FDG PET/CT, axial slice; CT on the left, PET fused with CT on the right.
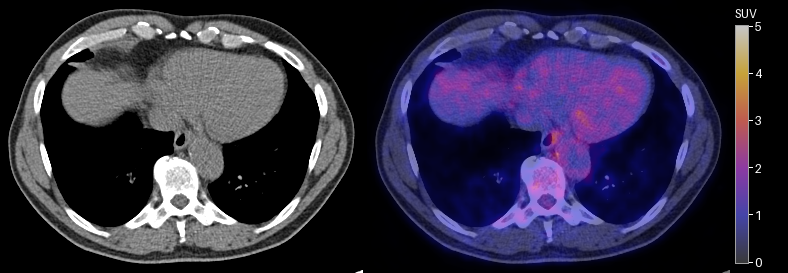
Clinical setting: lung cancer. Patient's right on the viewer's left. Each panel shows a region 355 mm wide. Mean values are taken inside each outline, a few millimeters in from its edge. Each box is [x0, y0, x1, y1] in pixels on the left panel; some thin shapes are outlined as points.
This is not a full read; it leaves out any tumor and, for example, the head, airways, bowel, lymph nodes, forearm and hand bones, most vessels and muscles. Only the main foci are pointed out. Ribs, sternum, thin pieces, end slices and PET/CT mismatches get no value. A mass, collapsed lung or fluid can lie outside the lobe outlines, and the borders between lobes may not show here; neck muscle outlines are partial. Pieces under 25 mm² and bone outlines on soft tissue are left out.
Lower chest and upper abdomen.
Structures:
- Liver: [64, 72, 135, 121]; SUVmean about 1.6
- Left lower lobe: [209, 119, 316, 223]; SUVmean about 0.5
- Right lower lobe: [41, 66, 172, 225]; SUVmean about 0.4
- Right middle lobe: [69, 50, 91, 60]
- Left upper lobe: [273, 61, 318, 125]; SUVmean about 0.4
- Myocardium: outline 253,59 268,59 282,70 285,92 280,106 268,125 255,134 232,141 216,138 202,125 199,107 219,82; SUVmean about 1.5
- Right atrium: [147, 82, 188, 118]; SUVmean about 1.5
- Left ventricle: [213, 67, 277, 128]; SUVmean about 1.7
- Right ventricle: [162, 50, 254, 109]; SUVmean about 1.4
- Aorta: [189, 139, 225, 180]; SUVmean about 1.4
- Inferior vena cava: [149, 109, 180, 131]
- Left deep back muscles: [186, 219, 240, 246]; SUVmean about 0.7
- Right deep back muscles: [124, 221, 175, 248]; SUVmean about 0.6
- Vertebrae (parts of two levels): [150, 159, 211, 226] and [176, 219, 185, 235]; SUVmean about 1.6
- Right ribs: [62, 42, 80, 58] and [35, 82, 43, 112] and [41, 146, 51, 177] and [127, 204, 153, 226] and [67, 210, 109, 235]
- Left ribs: [276, 49, 303, 71] and [316, 86, 326, 115] and [309, 142, 320, 171] and [255, 199, 297, 232] and [205, 200, 234, 224]